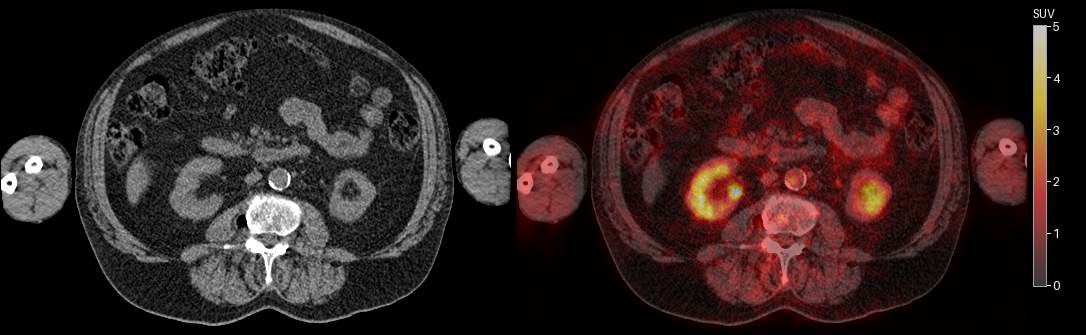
[18F]FDG PET/CT, axial view; left: CT; right: fused PET/CT.
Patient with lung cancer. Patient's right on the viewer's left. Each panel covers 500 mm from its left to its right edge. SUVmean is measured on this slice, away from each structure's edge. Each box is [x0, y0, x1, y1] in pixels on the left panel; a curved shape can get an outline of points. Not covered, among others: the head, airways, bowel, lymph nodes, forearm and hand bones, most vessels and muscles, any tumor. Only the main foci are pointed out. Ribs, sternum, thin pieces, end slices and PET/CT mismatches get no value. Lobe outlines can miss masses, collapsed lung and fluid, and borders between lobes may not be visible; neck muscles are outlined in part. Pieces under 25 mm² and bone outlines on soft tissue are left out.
Abdomen.
Anatomy and uptake:
Left kidney: [329, 170, 376, 221]; SUVmean about 2.3
Right kidney: [169, 157, 222, 220]; SUVmean about 3.0
Liver: [126, 161, 148, 203]
Aorta: [268, 167, 290, 189]; SUVmean about 1.8
Inferior vena cava: [244, 170, 260, 184]
Left deep back muscles: [275, 258, 340, 301]; SUVmean about 0.8
Right deep back muscles: [194, 253, 263, 301]; SUVmean about 0.9
Left psoas: [303, 205, 327, 246]; SUVmean about 0.9
Right psoas: [208, 208, 234, 241]; SUVmean about 0.6
Vertebrae (parts of two levels): [246, 196, 300, 235] and [246, 239, 253, 247] and outline 252,242 257,242 268,250 277,245 287,247 271,261 271,280 268,283 266,283 266,265 263,256 252,250; SUVmean about 1.3
On PET there is increased uptake at [182, 194, 187, 207] and [214, 187, 224, 196], in or next to the right kidney (highest among them: peak over SUV 5, where the scale ends).